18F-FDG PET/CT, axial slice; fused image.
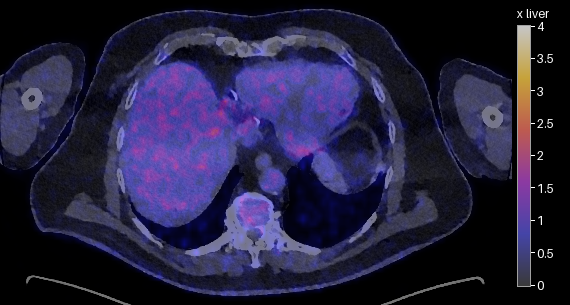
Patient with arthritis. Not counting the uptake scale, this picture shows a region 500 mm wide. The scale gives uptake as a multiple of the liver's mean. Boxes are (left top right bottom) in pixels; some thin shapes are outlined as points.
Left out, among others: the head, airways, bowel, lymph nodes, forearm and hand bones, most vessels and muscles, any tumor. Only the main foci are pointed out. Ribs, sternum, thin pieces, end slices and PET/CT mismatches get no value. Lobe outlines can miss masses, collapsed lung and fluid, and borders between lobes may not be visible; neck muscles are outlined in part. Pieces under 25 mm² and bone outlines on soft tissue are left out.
Lower chest and upper abdomen.
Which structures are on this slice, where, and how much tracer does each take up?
| Structure | Location | Uptake |
|---|---|---|
| liver | (121 61 235 226) | here 1.0 times the whole liver's mean |
| left lower lobe | (284 156 384 247) | mean uptake 0.2 times the liver's |
| right lower lobe | outline 233,168 240,177 229,194 220,233 208,243 195,247 172,246 150,232 140,220 142,217 149,224 166,228 180,228 195,221 209,209 | mean uptake 0.3 times the liver's |
| spleen | (313 153 346 192) | mean uptake 0.7 times the liver's |
| myocardium | (275 68 357 151) | mean uptake 0.8 times the liver's |
| right atrium | (229 100 248 118) | - |
| left ventricle | (298 76 350 125) | mean uptake 1.0 times the liver's |
| right ventricle | (237 59 328 118) | mean uptake 0.9 times the liver's |
| aorta | (259 167 284 192) | mean uptake 1.0 times the liver's |
| inferior vena cava | (236 122 255 144) | mean uptake 1.0 times the liver's |
| left deep back muscles | (261 251 311 270) | mean uptake 0.3 times the liver's |
| right deep back muscles | (197 251 248 272) | mean uptake 0.4 times the liver's |
| left humerus | (482 105 503 127) | mean uptake 0.1 times the liver's |
| right humerus | (21 87 42 109) | mean uptake 0.2 times the liver's |
| sternum | (237 42 265 56) | - |
| vertebrae (parts of two levels) | (224 193 287 252) and (238 247 263 267) | mean uptake 1.0 times the liver's |
| right ribs | (155 52 168 64) and (126 83 137 108) and (117 126 123 148) and (117 168 123 191) and (134 219 160 245) and outline 227,225 234,228 234,234 229,241 216,250 199,255 184,253 219,239 227,231 | - |
| left ribs | (338 46 354 67) and (372 77 384 101) and (389 120 394 142) and (385 166 391 187) and (351 213 376 241) and outline 276,224 296,242 322,251 314,254 289,249 274,233 | - |